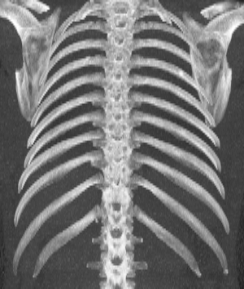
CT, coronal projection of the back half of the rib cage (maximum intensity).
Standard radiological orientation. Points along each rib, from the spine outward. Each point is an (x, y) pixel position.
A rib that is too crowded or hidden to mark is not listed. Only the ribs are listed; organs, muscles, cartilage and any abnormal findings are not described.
Right rib 1: (92, 4)
Right rib 2: (91, 14) (70, 19)
Right rib 3: (91, 24) (70, 31)
Right rib 4: (91, 43) (69, 49) (49, 68)
Right rib 5: (89, 60) (68, 68) (46, 87)
Right rib 6: (88, 78) (67, 87) (46, 102)
Right rib 7: (88, 98) (67, 106) (46, 120)
Right rib 8: (88, 117) (67, 125) (47, 137)
Right rib 9: (88, 136) (68, 144) (47, 155)
Right rib 10: (88, 157) (67, 167) (46, 179)
Right rib 11: (88, 183) (67, 198) (46, 213)
Right rib 12: (88, 218) (67, 235) (46, 252)
Left rib 1: (150, 3)
Left rib 2: (150, 13)
Left rib 3: (150, 24)
Left rib 4: (149, 42) (170, 47) (188, 59)
Left rib 5: (148, 61) (168, 67) (188, 79)
Left rib 6: (146, 80) (167, 85) (188, 98)
Left rib 7: (146, 98) (167, 106) (188, 117)
Left rib 8: (146, 117) (166, 122) (188, 137)
Left rib 9: (147, 139) (168, 148) (188, 159)
Left rib 10: (147, 160) (167, 171) (188, 184)
Left rib 11: (146, 184) (167, 200) (188, 218)
Left rib 12: (146, 220) (167, 236) (188, 257)